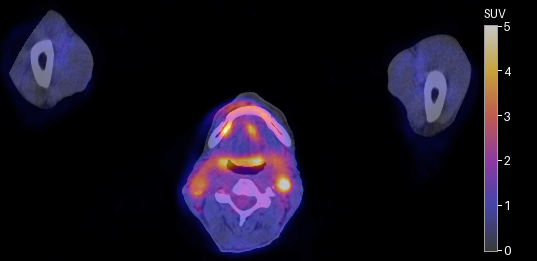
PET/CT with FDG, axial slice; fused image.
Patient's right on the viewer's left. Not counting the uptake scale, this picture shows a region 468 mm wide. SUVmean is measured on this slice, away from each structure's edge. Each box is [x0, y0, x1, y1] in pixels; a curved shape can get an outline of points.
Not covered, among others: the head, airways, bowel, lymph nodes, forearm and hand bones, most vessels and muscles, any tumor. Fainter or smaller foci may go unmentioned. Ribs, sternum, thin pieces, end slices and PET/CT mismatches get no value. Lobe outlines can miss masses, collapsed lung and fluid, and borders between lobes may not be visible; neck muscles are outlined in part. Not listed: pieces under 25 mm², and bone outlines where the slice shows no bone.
Level of the middle cervical spine.
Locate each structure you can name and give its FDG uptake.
The left humerus is at [424, 72, 445, 122], SUVmean 0.5. Right humerus, [31, 40, 53, 88], SUVmean 0.4. Cervical vertebra, outline 241,179 251,180 260,194 265,193 266,188 273,193 268,197 269,204 252,210 242,224 240,214 232,205 217,199 222,194 228,196 238,210 253,208 258,201 256,196 234,192, SUVmean 1.8.
A focus of increased uptake lies at the level of the middle of the neck, left of the midline, beside the spine, at [276, 174, 290, 192]; peak above SUV 5, the top of the scale. A focus of increased uptake lies at the level of the middle of the neck, near the midline, in front of the spine, at [217, 155, 265, 168]; peak above SUV 5, the top of the scale. A focus of increased uptake lies at the level of the middle of the neck, over 4 cm in front of the spine, at [221, 122, 231, 136]; peak SUV 4.8 in this picture. A focus of increased uptake lies at the level of the middle of the neck, over 4 cm in front of the spine, near the midline, at [247, 124, 255, 136]; peak SUV 4.1 in this picture. There is a focus of increased uptake at the level of the middle of the neck, far right of the midline (peak SUV 3.7 in this picture), at [194, 178, 204, 194].